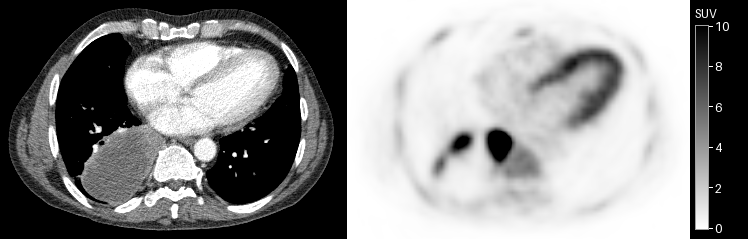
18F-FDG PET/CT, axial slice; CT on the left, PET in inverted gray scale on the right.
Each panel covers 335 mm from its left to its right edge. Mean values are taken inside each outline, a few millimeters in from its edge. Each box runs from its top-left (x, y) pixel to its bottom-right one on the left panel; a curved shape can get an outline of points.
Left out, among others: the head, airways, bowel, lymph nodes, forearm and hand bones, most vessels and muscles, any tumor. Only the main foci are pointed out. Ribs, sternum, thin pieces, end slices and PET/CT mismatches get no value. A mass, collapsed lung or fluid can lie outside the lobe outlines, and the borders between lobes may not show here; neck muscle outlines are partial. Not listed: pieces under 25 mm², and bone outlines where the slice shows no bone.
Chest.
[{"structure": "left lower lobe", "location": "(206, 89) to (299, 202)", "uptake": "SUVmean 0.4"}, {"structure": "right lower lobe", "location": "(56, 84) to (132, 193)", "uptake": "SUVmean 0.6"}, {"structure": "right middle lobe", "location": "(62, 33) to (130, 100)", "uptake": "SUVmean 0.4"}, {"structure": "left upper lobe", "location": "(283, 66) to (298, 91)"}, {"structure": "myocardium", "location": "outline (242, 49) (269, 52) (278, 64) (278, 82) (272, 96) (252, 119) (238, 128) (222, 129) (217, 123) (236, 117) (259, 96) (270, 76) (268, 64) (258, 56) (243, 57) (213, 82) (194, 86) (189, 92) (185, 91) (185, 86) (206, 67)", "uptake": "SUVmean 6.3"}, {"structure": "left atrium", "location": "(153, 100) to (216, 134)", "uptake": "SUVmean 1.8"}, {"structure": "right atrium", "location": "(123, 58) to (181, 114)", "uptake": "SUVmean 1.6"}, {"structure": "left ventricle", "location": "(188, 57) to (269, 122)", "uptake": "SUVmean 3.8"}, {"structure": "right ventricle", "location": "(153, 40) to (242, 86)", "uptake": "SUVmean 1.9"}, {"structure": "aorta", "location": "(194, 138) to (216, 160)", "uptake": "SUVmean 1.7"}, {"structure": "left deep back muscles", "location": "(180, 200) to (224, 219)", "uptake": "SUVmean 1.0"}, {"structure": "right deep back muscles", "location": "(133, 200) to (170, 219)", "uptake": "SUVmean 1.1"}, {"structure": "sternum", "location": "(161, 27) to (191, 39)"}, {"structure": "vertebrae (parts of two levels)", "location": "(154, 146) to (198, 180) and (145, 187) to (195, 205) and (171, 204) to (176, 217)", "uptake": "overlapped by the focus"}, {"structure": "right ribs", "location": "(76, 27) to (102, 52) and (49, 75) to (58, 103) and (49, 127) to (58, 156) and (63, 178) to (90, 206) and (116, 196) to (142, 212)"}, {"structure": "left ribs", "location": "(282, 44) to (298, 71) and (300, 98) to (307, 119) and (296, 140) to (304, 165) and (196, 172) to (201, 186) and (228, 197) to (269, 213)"}]
There is a focus of increased uptake at the edge of the spine (peak above SUV 10, the top of the scale), at (136, 128) to (191, 176). A focus of increased uptake lies in the chest, right of the midline, next to the right lower lobe, at (84, 129) to (128, 177); peak above SUV 10, the top of the scale. A focus of increased uptake lies in the chest, near the midline, next to the spine, at (170, 178) to (181, 181); peak SUV 3.3 in this picture. At the edge of a vertebra, degenerative change or muscle can take up FDG; infection, inflammation or a tumor can look the same.